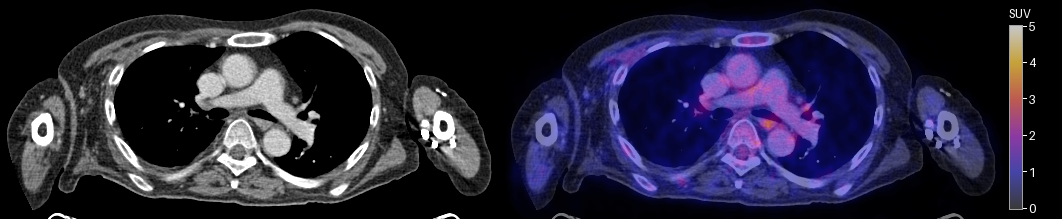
18F-FDG PET/CT, axial slice; CT on the left, PET fused with CT on the right.
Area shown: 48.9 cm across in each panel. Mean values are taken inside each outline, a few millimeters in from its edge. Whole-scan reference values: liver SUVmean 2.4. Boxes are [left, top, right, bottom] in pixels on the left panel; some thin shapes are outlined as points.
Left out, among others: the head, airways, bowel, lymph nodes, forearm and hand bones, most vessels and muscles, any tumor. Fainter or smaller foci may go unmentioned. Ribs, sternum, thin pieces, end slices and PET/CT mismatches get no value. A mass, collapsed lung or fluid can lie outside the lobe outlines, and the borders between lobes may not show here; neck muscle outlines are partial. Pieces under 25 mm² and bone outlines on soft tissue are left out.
The slice passes through the chest.
[{"structure": "lower lobe of the left lung", "location": "[275, 138, 359, 177]", "uptake": "mean SUV 0.8, well below the liver"}, {"structure": "lower lobe of the right lung", "location": "outline 217,121 222,123 214,137 187,163 160,166 146,160 160,151 179,150"}, {"structure": "upper lobe of the left lung", "location": "[272, 31, 371, 141]", "uptake": "mean SUV 0.5, well below the liver"}, {"structure": "upper lobe of the right lung", "location": "[115, 47, 223, 158]", "uptake": "mean SUV 0.6, well below the liver"}, {"structure": "aorta", "location": "[223, 54, 253, 86] and [263, 128, 290, 155]", "uptake": "mean SUV 1.6, below the liver"}, {"structure": "pulmonary artery", "location": "outline 268,68 279,74 283,100 301,121 313,127 313,132 307,137 284,126 262,103 242,106 220,103 224,96 250,87 261,71", "uptake": "mean SUV 1.7, below the liver"}, {"structure": "left paraspinal muscles", "location": "[241, 168, 279, 192]", "uptake": "mean SUV 0.8"}, {"structure": "right paraspinal muscles", "location": "[197, 165, 230, 187]", "uptake": "mean SUV 0.8"}, {"structure": "left humerus", "location": "[432, 111, 453, 141]", "uptake": "mean SUV 0.5"}, {"structure": "right humerus", "location": "[32, 113, 53, 145]", "uptake": "mean SUV 0.6"}, {"structure": "left scapula", "location": "[331, 185, 345, 194]"}, {"structure": "right scapula", "location": "[131, 175, 150, 189]"}, {"structure": "sternum", "location": "[229, 32, 270, 46]"}, {"structure": "vertebrae (parts of two levels)", "location": "[224, 119, 254, 147] and [217, 154, 256, 174] and [231, 179, 237, 187]", "uptake": "mean SUV 1.7"}, {"structure": "right ribs", "location": "[143, 42, 163, 52] and [109, 67, 122, 84] and [106, 101, 114, 124] and [115, 138, 140, 167] and [173, 168, 191, 177]"}, {"structure": "left ribs", "location": "[320, 31, 342, 47] and [365, 67, 374, 86] and [371, 107, 377, 126] and [346, 144, 367, 169] and outline 256,148 281,171 317,183 314,186 304,186 284,179 257,155"}]